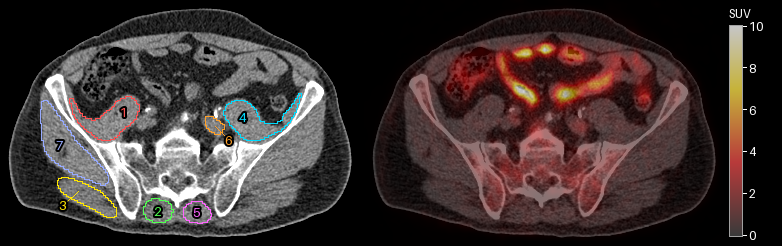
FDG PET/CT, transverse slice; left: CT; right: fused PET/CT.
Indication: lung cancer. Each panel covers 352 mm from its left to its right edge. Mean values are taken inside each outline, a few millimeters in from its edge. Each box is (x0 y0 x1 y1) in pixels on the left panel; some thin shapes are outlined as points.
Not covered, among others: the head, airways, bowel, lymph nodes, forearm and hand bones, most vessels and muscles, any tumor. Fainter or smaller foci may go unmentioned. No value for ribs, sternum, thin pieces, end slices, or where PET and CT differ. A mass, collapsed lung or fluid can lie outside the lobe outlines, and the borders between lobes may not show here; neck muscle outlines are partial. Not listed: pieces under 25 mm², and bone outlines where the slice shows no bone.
Pelvis.
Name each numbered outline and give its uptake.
1: right iliopsoas muscle, mean SUV 0.7
2: right paraspinal muscles, mean SUV 0.7
3: right gluteus maximus, mean SUV 0.5
4: left iliopsoas muscle, mean SUV 0.8
5: left paraspinal muscles, mean SUV 0.7
6: left iliac vein
7: right gluteus medius, mean SUV 0.5
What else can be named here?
Left iliac artery: (215 107 224 115)
Right iliac artery: (145 106 156 114)
Right iliac vein: (137 115 150 129)
Left gluteus maximus: (232 180 297 222); mean SUV 0.5
Left gluteus medius: (246 104 324 186); mean SUV 0.6
Left iliac bone: outline 312,80 323,89 320,101 261,154 244,177 231,210 219,216 215,210 216,188 219,178 238,159 239,143 263,145 284,131 301,105 305,86; mean SUV 1.5
Right iliac bone: outline 55,74 62,75 66,102 74,119 96,141 114,141 120,162 137,181 140,200 132,219 121,210 115,197 115,186 103,161 86,138 70,125 47,90 46,80; mean SUV 1.4
Sacrum: (116 129 235 207); mean SUV 1.6
There is increased uptake outside the named organs at (191 73 247 103) and (199 48 218 59) (brightest of these: peak above the display maximum of SUV 10). Uptake is also increased at (135 55 174 105) and (149 43 190 59) (brightest of these: peak above the display maximum of SUV 10).